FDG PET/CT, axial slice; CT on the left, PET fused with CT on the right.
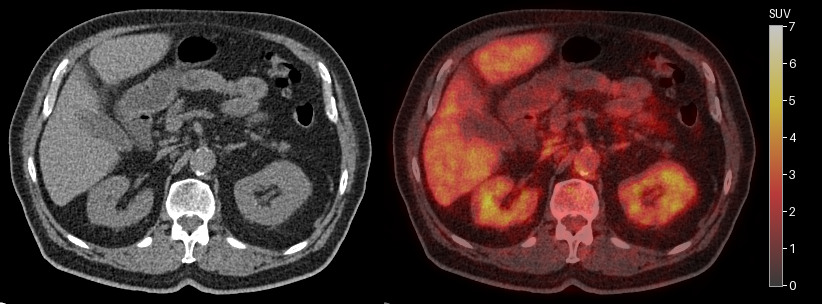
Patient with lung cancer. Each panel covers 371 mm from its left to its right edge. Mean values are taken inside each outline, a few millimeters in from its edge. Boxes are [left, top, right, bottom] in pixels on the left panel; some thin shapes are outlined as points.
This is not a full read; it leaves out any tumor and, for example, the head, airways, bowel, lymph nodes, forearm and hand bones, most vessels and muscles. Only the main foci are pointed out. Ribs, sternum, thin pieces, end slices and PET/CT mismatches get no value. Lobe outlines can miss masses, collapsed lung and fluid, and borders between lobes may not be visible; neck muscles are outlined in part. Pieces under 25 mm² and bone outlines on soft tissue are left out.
Abdomen.
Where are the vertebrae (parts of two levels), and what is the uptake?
At [166, 178, 213, 244] and [176, 231, 202, 262]; SUVmean about 2.4.
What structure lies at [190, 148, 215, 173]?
Aorta, SUVmean about 2.4.
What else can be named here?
Portal and splenic vein: outline 202,109 210,112 212,116 194,116 190,119 183,119 176,130 166,130 165,125 170,118
Right kidney: [86, 175, 153, 227]; SUVmean about 3.4
Inferior vena cava: [159, 146, 173, 154]
Gallbladder: [79, 111, 121, 144]; SUVmean about 1.2
Right ribs: [45, 95, 52, 114] and [28, 157, 35, 179] and [66, 235, 87, 247] and [137, 237, 150, 247]
Right psoas: [160, 209, 165, 217]
Right deep back muscles: [116, 238, 182, 270]; SUVmean about 0.8
Liver: [39, 65, 118, 205] and [88, 34, 170, 84]; SUVmean about 3.0
Left ribs: [327, 97, 336, 121] and [340, 169, 347, 191] and [228, 238, 245, 247] and [285, 242, 307, 253]
Left adrenal gland: [225, 143, 244, 151]
Left deep back muscles: [196, 238, 259, 273]; SUVmean about 0.9
Pancreas: [165, 98, 184, 121] and [270, 142, 289, 151] and [251, 134, 259, 139]
Stomach: outline 190,34 209,35 210,37 212,37 216,41 216,44 219,46 218,57 216,57 213,60 211,60 210,62 203,62 202,64 191,65 190,67 177,68 172,74 173,75 173,80 175,81 176,94 169,104 166,104 164,107 160,108 159,110 139,111 138,110 131,110 130,108 126,107 123,104 123,95 126,93 126,91 128,89 132,88 133,86 138,85 139,83 142,83 143,81 147,80 151,75 156,74 157,72 162,72 163,71 172,71 173,72 176,70 176,49 177,45 179,44 179,41 183,37 185,37 186,35; SUVmean about 1.2
Left kidney: [234, 160, 312, 224]; SUVmean about 3.3
Increased uptake in or close to the right kidney lies at [101, 197, 106, 206]; peak SUV 5.3 in this picture.